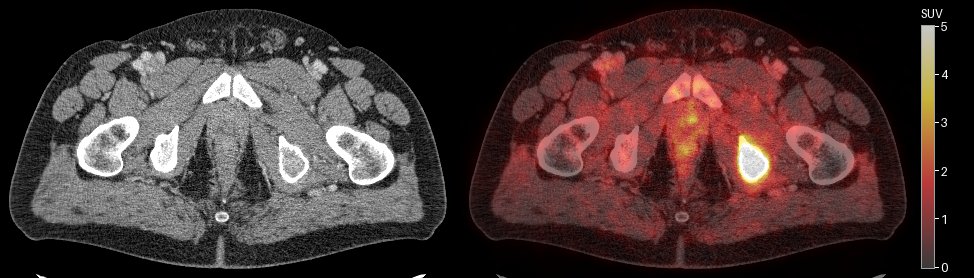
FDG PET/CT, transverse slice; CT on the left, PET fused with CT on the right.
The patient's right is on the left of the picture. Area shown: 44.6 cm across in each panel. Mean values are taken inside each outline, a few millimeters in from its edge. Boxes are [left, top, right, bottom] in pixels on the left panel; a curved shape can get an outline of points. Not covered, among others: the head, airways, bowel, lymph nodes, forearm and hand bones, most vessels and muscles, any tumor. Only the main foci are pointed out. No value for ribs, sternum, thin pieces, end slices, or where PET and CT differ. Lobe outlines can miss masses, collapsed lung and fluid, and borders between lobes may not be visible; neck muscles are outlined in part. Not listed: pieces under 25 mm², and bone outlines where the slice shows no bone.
Pelvic level.
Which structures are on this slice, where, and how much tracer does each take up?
Structures:
Left gluteus maximus: [239, 177, 415, 243]; SUVmean 0.7
Right gluteus maximus: [41, 170, 198, 238]; SUVmean 0.6
Left iliopsoas: [326, 88, 354, 121]; SUVmean 0.7
Right iliopsoas: [110, 79, 138, 110]; SUVmean 0.8
Left ischium: [279, 136, 309, 183]; overlapped by the focus
Left pubic bone: [233, 73, 261, 108]; SUVmean 2.1
Right ischium: [150, 126, 178, 172]; SUVmean 1.5
Right pubic bone: [202, 73, 230, 102]; SUVmean 2.1
Coccyx or lowest sacrum: [214, 212, 227, 221]
Left femur: [326, 125, 393, 184]; SUVmean 0.7
Right femur: [77, 116, 139, 176]; SUVmean 0.8
Focal uptake in the left ischium, at [278, 142, 308, 180]: peak above SUV 5, the top of the scale.